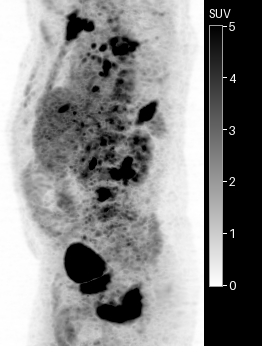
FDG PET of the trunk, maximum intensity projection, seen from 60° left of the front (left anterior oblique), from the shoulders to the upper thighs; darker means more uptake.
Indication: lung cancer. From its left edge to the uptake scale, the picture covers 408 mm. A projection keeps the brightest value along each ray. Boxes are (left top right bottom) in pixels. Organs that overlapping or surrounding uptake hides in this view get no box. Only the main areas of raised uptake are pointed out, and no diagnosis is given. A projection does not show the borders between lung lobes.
| Structure | Location | Uptake |
|---|---|---|
| liver | (28 87 115 180) | projected value about SUV 3.0 |
| left kidney | (119 125 156 191) | peak above SUV 5, the top of the scale |
| right kidney | (71 125 112 190) | peak above SUV 5, the top of the scale |
| urinary bladder | (62 242 111 294) | peak above SUV 5, the top of the scale |
An area of increased uptake lies over the left hip bone, covering (94 287 143 323); peak above SUV 5, the top of the scale. There is a focus of increased uptake over the spine (peak above SUV 5, the top of the scale), at (94 186 116 202). A focus of increased uptake lies over the sternum, at (64 16 88 41); peak above SUV 5, the top of the scale. An area of increased uptake lies over the spine, covering (106 164 136 186); peak above SUV 5, the top of the scale. There is a focus of increased uptake over a left rib (peak above SUV 5, the top of the scale), at (135 101 156 124). An area of increased uptake lies over the spine, covering (106 35 140 60); peak above SUV 5, the top of the scale.